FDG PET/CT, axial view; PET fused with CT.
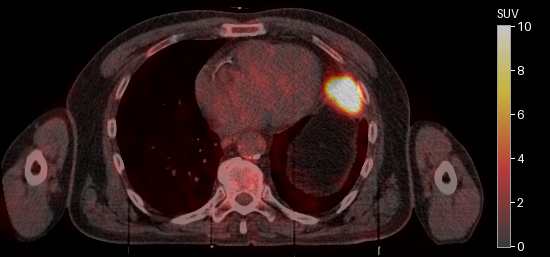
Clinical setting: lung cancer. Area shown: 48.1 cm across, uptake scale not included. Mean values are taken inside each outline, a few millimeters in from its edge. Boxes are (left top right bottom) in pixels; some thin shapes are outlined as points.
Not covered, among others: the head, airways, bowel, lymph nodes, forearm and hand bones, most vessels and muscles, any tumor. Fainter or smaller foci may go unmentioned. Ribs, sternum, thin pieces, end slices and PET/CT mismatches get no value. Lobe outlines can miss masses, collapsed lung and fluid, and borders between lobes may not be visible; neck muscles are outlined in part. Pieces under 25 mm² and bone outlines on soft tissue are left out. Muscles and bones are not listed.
Chest.
Structures:
- Left lower lobe: outline 304,119 307,121 288,150 285,172 301,190 318,196 334,193 343,184 357,158 360,122 364,120 367,124 364,161 354,183 334,206 319,212 298,212 289,206 278,195 272,178 271,147 275,134 290,130; SUVmean 1.1
- Right lower lobe: (117 120 222 213); SUVmean 0.6
- Right middle lobe: (117 39 223 130); SUVmean 0.4
- Right upper lobe: (175 40 197 44)
- Myocardium: outline 288,47 305,48 313,54 319,65 319,83 307,112 290,123 275,123 277,117 298,106 308,89 311,75 308,60 292,53 277,62 267,79 252,79 274,54; SUVmean 1.1
- Left atrium: (220 102 274 133); SUVmean 1.3
- Right atrium: (192 62 230 118); SUVmean 1.2
- Left ventricle: (248 54 310 118); SUVmean 1.3
- Right ventricle: (223 40 288 79); SUVmean 1.2
- Aorta: (238 133 267 156); SUVmean 1.6
A focus of increased uptake lies in the chest, left of the midline, next to a left rib, at (323 72 363 116); peak above SUV 10, the top of the scale.